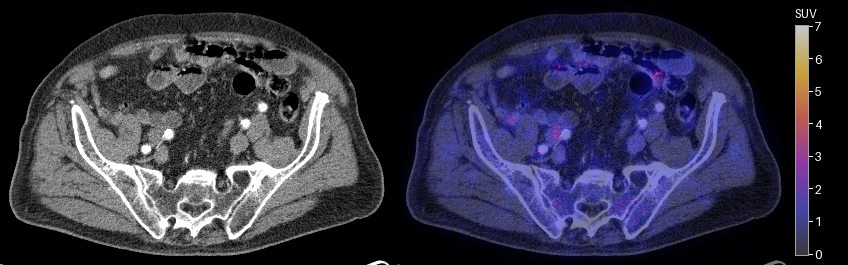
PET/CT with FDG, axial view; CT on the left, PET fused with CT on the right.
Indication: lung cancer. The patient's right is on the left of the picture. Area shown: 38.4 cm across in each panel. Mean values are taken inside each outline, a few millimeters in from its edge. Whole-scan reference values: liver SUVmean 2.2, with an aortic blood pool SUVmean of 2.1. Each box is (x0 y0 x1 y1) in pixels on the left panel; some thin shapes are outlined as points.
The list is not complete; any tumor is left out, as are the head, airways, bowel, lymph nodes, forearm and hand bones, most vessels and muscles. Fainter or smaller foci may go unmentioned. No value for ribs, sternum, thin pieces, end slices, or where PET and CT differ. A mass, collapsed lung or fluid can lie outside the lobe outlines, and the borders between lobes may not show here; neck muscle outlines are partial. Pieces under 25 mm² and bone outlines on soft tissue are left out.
Pelvic level.
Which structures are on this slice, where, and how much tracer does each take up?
The right iliac artery is at (142 144 150 153). Left iliac vein: (232 135 248 151). Right iliac vein at (149 131 162 145). Left deep back muscles (202 228 224 243): SUVmean about 0.9. The right deep back muscles are at (166 231 187 245), SUVmean about 0.8. Left gluteus maximus, outline 308,198 313,198 315,205 301,216 255,233 255,226 269,212, SUVmean about 0.7. Right gluteus maximus, outline 45,198 71,198 90,204 138,224 145,236 72,219 49,208 43,202, SUVmean about 0.7. Left gluteus medius outline 332,118 338,118 347,131 353,158 351,179 316,188 275,207 266,207 291,178 325,156 331,145 329,123: SUVmean about 0.8. Right gluteus medius, outline 46,118 53,121 62,159 110,189 118,197 114,207 81,194 46,194 38,190 34,160 38,132, SUVmean about 0.8. Left gluteus minimus at (314 117 328 156). Right gluteus minimus, outline 58,111 67,112 74,146 93,167 96,176 66,156 58,133, SUVmean about 0.8. Left iliopsoas, (248 104 310 165), SUVmean about 0.8. Right iliopsoas, (80 101 141 160), SUVmean about 0.9. The left ilium is at outline 317,92 327,95 327,102 319,118 315,153 276,187 250,225 231,239 226,230 228,220 235,209 239,210 259,176 259,163 279,169 295,160 302,151, SUVmean about 1.3. Right ilium, outline 72,104 81,107 97,150 114,163 133,167 134,174 141,181 142,194 156,233 161,237 152,236 135,219 122,197 80,153 72,126, SUVmean about 1.2. Sacrum (139 164 259 236): SUVmean about 1.3.